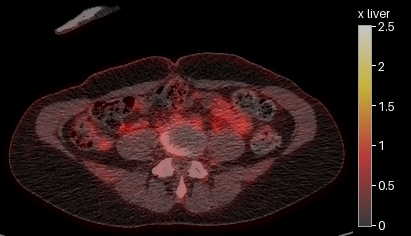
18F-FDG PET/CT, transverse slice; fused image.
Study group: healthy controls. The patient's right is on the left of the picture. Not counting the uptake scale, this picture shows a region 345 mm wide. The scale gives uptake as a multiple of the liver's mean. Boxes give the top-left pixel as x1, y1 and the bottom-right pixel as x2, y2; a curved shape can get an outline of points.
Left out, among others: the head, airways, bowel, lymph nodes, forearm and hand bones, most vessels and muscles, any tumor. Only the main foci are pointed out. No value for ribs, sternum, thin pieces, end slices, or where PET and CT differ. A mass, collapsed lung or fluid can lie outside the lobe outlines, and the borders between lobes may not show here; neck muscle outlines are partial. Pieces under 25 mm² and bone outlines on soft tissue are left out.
Abdominal level.
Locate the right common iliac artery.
At x1=170 y1=113 x2=180 y2=121.
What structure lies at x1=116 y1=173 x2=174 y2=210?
Right deep back muscles, mean uptake 0.2 times the liver's.
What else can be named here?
Left psoas: x1=209 y1=128 x2=242 y2=158; mean uptake 0.3 times the liver's
Right psoas: x1=118 y1=128 x2=157 y2=159; mean uptake 0.3 times the liver's
Left deep back muscles: x1=187 y1=174 x2=240 y2=210; mean uptake 0.2 times the liver's
Left common iliac artery: x1=192 y1=114 x2=202 y2=122
Vertebrae (parts of two levels): x1=161 y1=133 x2=191 y2=155 and x1=152 y1=157 x2=169 y2=173 and x1=192 y1=162 x2=206 y2=176 and x1=159 y1=166 x2=172 y2=175 and x1=189 y1=166 x2=202 y2=176 and x1=176 y1=180 x2=185 y2=195